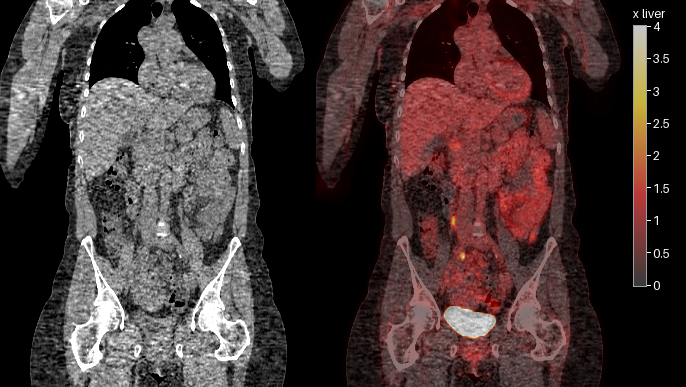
PET/CT with FDG, coronal slice; left: CT; right: fused PET/CT.
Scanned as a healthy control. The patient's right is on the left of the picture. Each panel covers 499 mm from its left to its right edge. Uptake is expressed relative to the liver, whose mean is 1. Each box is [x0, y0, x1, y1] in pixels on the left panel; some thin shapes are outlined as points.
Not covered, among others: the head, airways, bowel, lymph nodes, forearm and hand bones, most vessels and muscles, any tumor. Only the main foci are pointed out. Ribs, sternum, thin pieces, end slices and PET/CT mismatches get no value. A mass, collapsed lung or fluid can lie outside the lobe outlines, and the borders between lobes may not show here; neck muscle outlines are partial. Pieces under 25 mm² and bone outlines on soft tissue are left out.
The plane lies in the middle of the trunk.
| Structure | Location | Uptake |
|---|---|---|
| bladder | [134, 314, 174, 329] | peak above the display maximum of 4 x liver |
| gallbladder | [116, 136, 130, 149] | about 0.4 x liver |
| liver | [82, 79, 187, 182] | mean uptake on this slice 1.0 times the whole liver's mean |
| lower lobe of the left lung | [215, 94, 233, 107] | - |
| middle lobe of the right lung | [89, 54, 143, 85] | about 0.3 x liver |
| upper lobe of the left lung | [172, 0, 230, 96] | about 0.2 x liver |
| upper lobe of the right lung | [91, 0, 153, 61] | about 0.2 x liver |
| pancreas | [136, 136, 162, 168] and [177, 125, 192, 144] | about 0.8 x liver |
| spleen | [220, 108, 238, 149] | about 0.8 x liver |
| stomach with its contents | [185, 108, 209, 131] | about 0.6 x liver |
| heart muscle | outline 182,63 199,63 207,67 213,76 213,93 209,99 193,102 192,100 179,99 174,96 169,85 169,76 178,90 188,97 203,97 209,88 209,79 203,69 198,66 185,66 | about 1.0 x liver |
| right atrium | [138, 57, 168, 93] | about 0.8 x liver |
| left ventricle | [169, 64, 208, 96] | about 0.9 x liver |
| right ventricle | [163, 82, 168, 93] | - |
| aorta | [154, 18, 174, 66] and [160, 164, 170, 209] | about 0.8 x liver |
| left iliac artery | outline 169,232 181,245 182,253 184,254 184,260 187,262 187,264 179,256 172,239 169,236 | - |
| right iliac artery | outline 149,240 150,244 147,253 142,260 135,264 131,272 129,272 129,265 135,260 136,255 139,254 141,248 | - |
| left iliac vein | [154, 237, 172, 250] and [188, 271, 195, 288] | - |
| right common iliac vein | [141, 229, 150, 242] | - |
| right iliac vein | [124, 273, 132, 288] | - |
| IVC | [141, 188, 154, 222] | about 0.7 x liver |
| portal or splenic vein | [144, 135, 158, 138] and [135, 122, 143, 128] | - |
| pulmonary artery | [166, 34, 182, 50] | about 0.8 x liver |
| left gluteus medius | [229, 249, 249, 317] | about 0.3 x liver |
| right gluteus medius | [65, 249, 87, 324] | about 0.3 x liver |
| left gluteus minimus | [221, 271, 236, 317] | about 0.3 x liver |
| right gluteus minimus | outline 88,261 93,271 95,291 93,292 91,304 81,316 77,317 82,307 87,285 | about 0.3 x liver |
| left iliopsoas muscle | [182, 226, 228, 286] | about 0.3 x liver |
| right iliopsoas muscle | [94, 245, 132, 292] | about 0.3 x liver |
| left iliac bone and acetabulum | outline 233,237 237,237 240,245 225,268 218,292 218,297 224,308 221,311 213,308 204,311 199,317 195,318 195,327 191,329 190,325 195,306 207,284 218,275 227,260 230,242 | about 0.5 x liver |
| left ischiopubic ramus | [174, 343, 182, 357] | - |
| right iliac bone and acetabulum | outline 87,236 91,239 93,260 102,278 106,281 111,291 114,292 123,309 123,327 121,329 120,321 116,319 111,311 107,308 96,308 94,305 98,292 96,277 94,276 91,259 82,244 82,239 | about 0.5 x liver |
| right ischiopubic ramus | [134, 344, 140, 355] | - |
| left femur | [198, 308, 249, 360] | about 0.4 x liver |
| right femur | [70, 306, 118, 370] | about 0.4 x liver |
| left humerus | [246, 0, 256, 3] | - |
| right humerus | [46, 0, 72, 24] | about 0.3 x liver |
| right scapula | [79, 0, 88, 3] | - |
| vertebra | [159, 223, 162, 225] | - |
| right ribs | [115, 6, 123, 12] and [100, 21, 105, 28] and [91, 41, 95, 49] and [87, 59, 90, 65] and [85, 73, 88, 80] and [84, 89, 87, 97] and [82, 107, 84, 116] and [80, 132, 82, 141] and [77, 155, 82, 163] | - |
| left ribs | [190, 0, 199, 6] and [210, 15, 215, 20] and [219, 29, 223, 36] and [223, 44, 227, 52] and [227, 63, 231, 69] and [230, 79, 232, 87] and [232, 97, 235, 106] and [237, 117, 241, 128] and [241, 144, 243, 153] | - |
Increased uptake in or close to the bladder lies at [127, 306, 179, 338]; peak above the display maximum of 4 x liver. The bladder's area of uptake on PET is larger than its outline on the CT.
Focal uptake at the edge of the right iliac artery, at [144, 254, 148, 258]: up to 3.7 x liver.
There is also increased uptake at [135, 215, 138, 225] (up to 3.1 x liver), outside the named organs.